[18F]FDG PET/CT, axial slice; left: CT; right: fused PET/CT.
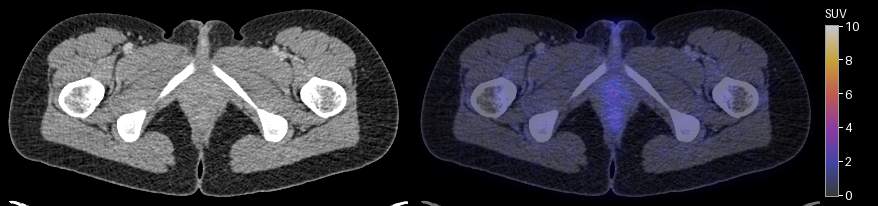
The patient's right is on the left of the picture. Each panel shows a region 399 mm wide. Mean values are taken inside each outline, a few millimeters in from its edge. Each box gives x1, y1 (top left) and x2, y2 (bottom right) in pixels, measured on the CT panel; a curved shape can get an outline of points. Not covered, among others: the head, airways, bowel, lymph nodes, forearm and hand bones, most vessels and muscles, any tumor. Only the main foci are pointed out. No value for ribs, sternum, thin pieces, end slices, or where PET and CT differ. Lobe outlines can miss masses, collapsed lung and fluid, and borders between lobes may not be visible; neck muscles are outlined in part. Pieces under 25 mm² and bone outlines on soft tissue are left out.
Pelvis.
[{"structure": "left gluteus maximus", "location": "x1=233 y1=113 x2=357 y2=173", "uptake": "SUVmean 0.4"}, {"structure": "right gluteus maximus", "location": "x1=46 y1=113 x2=172 y2=169", "uptake": "SUVmean 0.4"}, {"structure": "left iliopsoas", "location": "x1=293 y1=63 x2=308 y2=76"}, {"structure": "right iliopsoas", "location": "x1=95 y1=58 x2=112 y2=77", "uptake": "SUVmean 0.8"}, {"structure": "left inferior pubic (ischiopubic) ramus and ischium", "location": "outline 212,66 232,78 258,109 282,117 286,121 285,134 278,140 267,140 255,110 216,76", "uptake": "SUVmean 0.9"}, {"structure": "right ischium", "location": "x1=118 y1=110 x2=145 y2=140", "uptake": "SUVmean 1.0"}, {"structure": "right inferior pubic (ischiopubic) ramus", "location": "x1=161 y1=64 x2=194 y2=96"}, {"structure": "left femur", "location": "x1=300 y1=77 x2=346 y2=117", "uptake": "SUVmean 0.7"}, {"structure": "right femur", "location": "x1=58 y1=77 x2=104 y2=117", "uptake": "SUVmean 0.6"}]